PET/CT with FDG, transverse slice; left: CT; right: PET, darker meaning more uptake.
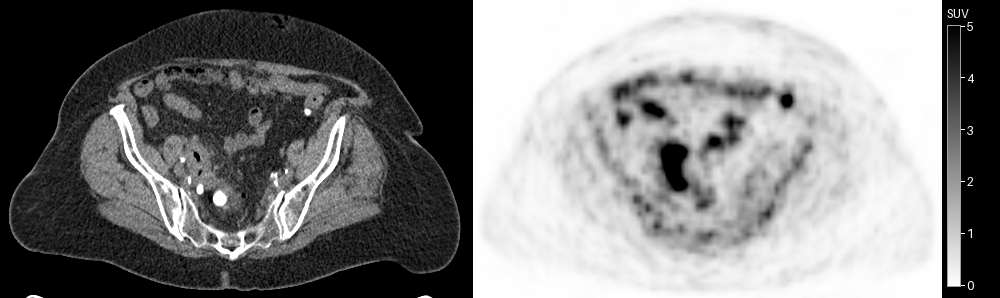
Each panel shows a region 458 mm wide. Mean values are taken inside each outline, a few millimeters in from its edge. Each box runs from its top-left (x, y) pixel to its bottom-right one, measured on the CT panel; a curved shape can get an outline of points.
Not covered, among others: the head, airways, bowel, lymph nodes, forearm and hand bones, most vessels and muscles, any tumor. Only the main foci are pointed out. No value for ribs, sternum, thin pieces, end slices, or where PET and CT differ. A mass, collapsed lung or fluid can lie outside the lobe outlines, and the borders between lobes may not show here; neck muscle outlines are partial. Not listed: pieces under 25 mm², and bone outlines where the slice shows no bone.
The slice passes through the pelvis.
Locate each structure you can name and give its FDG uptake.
| Structure | Location | Uptake |
|---|---|---|
| left iliac artery | (285, 166) to (293, 174) | - |
| right iliac artery | (180, 153) to (185, 162) | - |
| left iliac vein | (277, 173) to (290, 186) | - |
| right iliac vein | (174, 163) to (185, 176) | - |
| left gluteus maximus | outline (358, 201) (368, 201) (376, 211) (365, 219) (322, 232) (299, 248) (278, 253) (281, 246) (293, 240) (312, 221) | SUVmean about 0.6 |
| right gluteus maximus | outline (100, 201) (117, 201) (139, 210) (178, 240) (190, 244) (193, 253) (178, 253) (142, 232) (104, 217) (97, 208) | SUVmean about 0.7 |
| left gluteus medius | (309, 132) to (381, 214) | SUVmean about 0.8 |
| right gluteus medius | (83, 126) to (157, 212) | SUVmean about 1.0 |
| left gluteus minimus | outline (348, 124) (359, 129) (359, 134) (351, 147) (347, 166) (339, 176) (323, 185) (337, 165) (343, 129) | SUVmean about 0.9 |
| right gluteus minimus | outline (106, 120) (113, 121) (116, 126) (123, 151) (140, 177) (126, 168) (108, 148) (104, 131) | SUVmean about 0.8 |
| left iliopsoas | (286, 113) to (337, 179) | SUVmean about 1.2 |
| right iliopsoas | (132, 121) to (184, 174) | SUVmean about 1.1 |
| left ilium | outline (342, 117) (345, 120) (336, 165) (317, 184) (296, 231) (283, 239) (278, 210) (285, 195) (308, 177) (325, 156) (332, 130) | SUVmean about 2.4 |
| right ilium | outline (120, 104) (140, 156) (176, 187) (180, 203) (179, 237) (166, 226) (148, 178) (124, 151) (120, 126) (111, 114) (111, 110) | SUVmean about 2.2 |
| sacrum | outline (181, 190) (187, 193) (201, 223) (228, 235) (245, 230) (246, 244) (257, 239) (260, 234) (257, 227) (265, 220) (272, 201) (277, 195) (282, 195) (276, 207) (280, 237) (272, 239) (268, 246) (249, 246) (234, 259) (211, 245) (218, 239) (214, 232) (206, 231) (204, 236) (208, 243) (197, 246) (180, 231) (183, 214) | SUVmean about 2.2 |
Further areas of uptake in the abdomen or pelvis: (187, 143) to (214, 190), (170, 102) to (191, 117), (308, 94) to (319, 107), (235, 137) to (248, 146), (254, 117) to (267, 129) and (146, 115) to (155, 124); brightest of these: peak over SUV 5, where the scale ends.